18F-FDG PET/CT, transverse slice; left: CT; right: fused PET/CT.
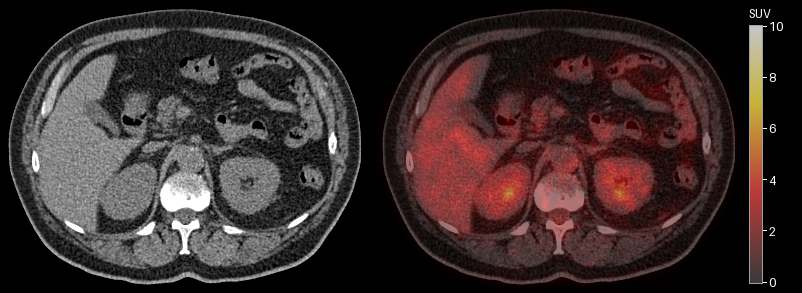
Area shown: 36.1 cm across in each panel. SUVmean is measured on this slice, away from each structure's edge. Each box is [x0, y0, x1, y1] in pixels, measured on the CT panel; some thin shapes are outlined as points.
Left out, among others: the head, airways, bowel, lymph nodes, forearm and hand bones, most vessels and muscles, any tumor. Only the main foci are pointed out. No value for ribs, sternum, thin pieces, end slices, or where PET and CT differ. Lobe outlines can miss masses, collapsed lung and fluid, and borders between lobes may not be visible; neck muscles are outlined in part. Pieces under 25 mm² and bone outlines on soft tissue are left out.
Abdominal level.
Outlined structures:
- Left adrenal gland: [211, 145, 232, 154]
- Gallbladder: [84, 101, 112, 126]; SUVmean 1.3
- Left kidney: [219, 156, 280, 214]; SUVmean 2.8
- Right kidney: [101, 162, 157, 218]; SUVmean 3.1
- Liver: [41, 55, 138, 229]; SUVmean 2.4
- Pancreas: [156, 96, 181, 128]; SUVmean 1.5
- Aorta: [176, 145, 203, 171]; SUVmean 1.9
- Inferior vena cava: [142, 141, 164, 152]
- Portal and splenic vein: [178, 107, 189, 117]
- Left deep back muscles: [191, 230, 269, 265]; SUVmean 0.7
- Right deep back muscles: [99, 232, 178, 263]; SUVmean 0.7
- Vertebra: [161, 185, 209, 211] and outline 175,221 184,226 193,221 198,222 198,228 191,229 187,235 186,246 189,252 181,252 181,232 178,229 171,228 171,224
- Right ribs: [33, 152, 38, 169] and [65, 221, 81, 231] and [138, 223, 154, 234]
- Left ribs: [328, 132, 335, 152] and [288, 213, 307, 226] and [225, 226, 243, 232]
Increased uptake in or close to the left kidney lies at [240, 183, 253, 199]; peak SUV 5.6 in this picture. On PET there is increased uptake at [128, 184, 142, 200], in or next to the right kidney (peak SUV 5.7 in this picture).